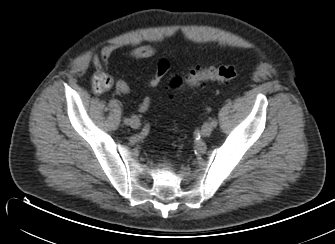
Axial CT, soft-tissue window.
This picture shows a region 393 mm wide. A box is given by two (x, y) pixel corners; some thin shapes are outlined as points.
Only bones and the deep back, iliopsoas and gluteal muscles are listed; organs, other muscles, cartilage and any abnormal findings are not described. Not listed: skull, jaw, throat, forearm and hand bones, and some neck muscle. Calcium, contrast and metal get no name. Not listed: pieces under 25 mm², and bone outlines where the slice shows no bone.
Pelvic level.
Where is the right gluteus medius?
Outline (43, 95) (49, 98) (50, 113) (57, 132) (93, 158) (100, 167) (99, 172) (40, 158) (33, 140) (31, 123) (35, 103).
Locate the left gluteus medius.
At (241, 105)-(303, 172).
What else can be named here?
Left iliopsoas: (218, 83)-(271, 131)
Left gluteus maximus: (203, 174)-(290, 215)
Right deep back muscles: (144, 205)-(152, 209)
Right ilium: outline (64, 84) (76, 93) (94, 125) (113, 141) (125, 169) (126, 192) (120, 193) (115, 188) (90, 144) (72, 125)
Right gluteus minimus: outline (55, 87) (61, 92) (68, 120) (88, 148) (72, 141) (59, 128) (51, 105) (51, 92)
Right iliopsoas: (74, 85)-(120, 132)
Sacrum: outline (118, 147) (124, 148) (139, 166) (135, 181) (140, 187) (151, 189) (154, 184) (152, 173) (165, 171) (179, 180) (178, 185) (182, 192) (192, 190) (200, 182) (204, 168) (215, 152) (202, 182) (203, 199) (199, 206) (189, 206) (182, 197) (177, 196) (176, 207) (169, 209) (166, 216) (163, 216) (161, 210) (151, 201) (131, 205) (127, 168)
Right gluteus maximus: (40, 165)-(127, 211)
Left ilium: outline (259, 95) (265, 96) (267, 101) (261, 133) (213, 194) (205, 197) (205, 179) (217, 150) (251, 113)
Left gluteus minimus: outline (275, 100) (283, 100) (287, 104) (276, 133) (265, 146) (251, 154) (249, 148) (264, 132) (269, 119) (269, 107)